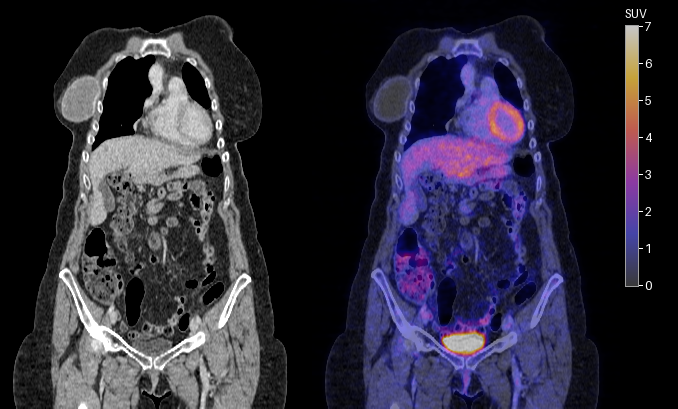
[18F]FDG PET/CT, coronal slice; CT on the left, PET fused with CT on the right.
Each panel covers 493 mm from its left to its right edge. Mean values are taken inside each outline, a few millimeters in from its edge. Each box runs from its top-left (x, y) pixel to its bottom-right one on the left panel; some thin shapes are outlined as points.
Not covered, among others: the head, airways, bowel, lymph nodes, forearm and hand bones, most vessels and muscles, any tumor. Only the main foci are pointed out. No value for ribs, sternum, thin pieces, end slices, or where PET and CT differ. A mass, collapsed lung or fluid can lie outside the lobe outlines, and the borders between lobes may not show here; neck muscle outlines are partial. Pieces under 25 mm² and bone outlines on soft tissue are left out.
The plane lies in the front part of the trunk.
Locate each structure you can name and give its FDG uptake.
Urinary bladder, (132, 340) to (171, 355), peak over SUV 7, where the scale ends. Gallbladder (98, 178) to (114, 211): SUVmean about 1.5, below the liver. The liver is at outline (133, 135) (144, 139) (153, 139) (159, 143) (170, 144) (178, 148) (185, 148) (189, 152) (198, 154) (199, 157) (187, 164) (172, 164) (161, 168) (158, 172) (142, 173) (141, 175) (139, 173) (131, 175) (130, 172) (127, 172) (128, 166) (121, 166) (118, 170) (105, 173) (97, 182) (97, 192) (100, 195) (106, 215) (99, 224) (92, 226) (88, 220) (88, 208) (92, 202) (92, 184) (88, 170) (90, 154) (108, 139) (132, 137), SUVmean about 2.7. The right middle lobe is at (92, 96) to (144, 147), SUVmean about 0.4, well below the liver. The left upper lobe is at (182, 62) to (210, 108), SUVmean about 0.4, well below the liver. The right upper lobe is at (103, 54) to (152, 100), SUVmean about 0.4, well below the liver. Stomach (133, 163) to (198, 185): SUVmean about 2.4, similar to the liver. Myocardium (177, 103) to (212, 145): SUVmean about 3.9, above the liver. Right atrium at (143, 96) to (153, 108). Left ventricle (184, 109) to (207, 142): SUVmean about 2.4, similar to the liver. Right ventricle, (149, 88) to (191, 145), SUVmean about 1.7, below the liver. The aorta is at (147, 62) to (163, 93). The left external iliac artery is at (196, 315) to (200, 322). The right iliac artery is at (108, 304) to (114, 312). The left external iliac or femoral vein is at (190, 319) to (197, 331). The right external iliac vein is at (110, 311) to (116, 324). Pulmonary artery (168, 77) to (183, 89): SUVmean about 1.2, below the liver. Left gluteus medius, (239, 291) to (253, 329), SUVmean about 0.8. Right gluteus medius, (51, 291) to (67, 342), SUVmean about 0.9. Left gluteus minimus (229, 296) to (240, 335): SUVmean about 0.7. Right gluteus minimus (65, 285) to (77, 340): SUVmean about 0.8. Left iliopsoas, outline (231, 283) (230, 295) (213, 325) (217, 340) (223, 343) (226, 349) (226, 361) (224, 362) (223, 370) (219, 376) (215, 376) (208, 367) (207, 349) (210, 341) (208, 340) (207, 332) (201, 327) (200, 321) (203, 313) (227, 292), SUVmean about 0.8. Right iliopsoas outline (80, 289) (88, 298) (106, 311) (108, 324) (98, 324) (98, 321) (87, 309) and (84, 356) to (97, 380): SUVmean about 0.9. The left acetabulum and pubic bone are at outline (198, 330) (204, 332) (202, 344) (188, 352) (182, 350) (179, 354) (174, 355) (166, 362) (163, 369) (154, 369) (153, 362) (156, 356) (172, 349) (180, 341) (195, 334), SUVmean about 1.1. Left ilium outline (243, 272) (249, 276) (250, 280) (235, 296) (226, 322) (221, 327) (217, 327) (220, 315) (231, 295) (232, 289): SUVmean about 1.4. Right ilium, acetabulum and pubic bone outline (62, 268) (69, 268) (81, 299) (93, 320) (98, 325) (107, 326) (113, 330) (130, 347) (142, 355) (149, 356) (151, 358) (151, 367) (149, 369) (148, 367) (143, 369) (124, 350) (105, 350) (103, 343) (90, 335) (80, 318) (70, 287) (59, 275): SUVmean about 1.2. The right femur is at (90, 340) to (101, 350) and (78, 401) to (86, 408). The sternum is at (141, 39) to (168, 55). Right ribs: (115, 56) to (123, 59) and (102, 79) to (106, 85) and (98, 101) to (101, 112) and (93, 122) to (97, 130) and (87, 135) to (93, 142) and (82, 150) to (87, 160) and (84, 174) to (88, 187). Left ribs: (188, 58) to (195, 65) and (205, 79) to (209, 87) and (213, 101) to (216, 110) and (216, 120) to (221, 128) and (218, 139) to (223, 147) and (223, 152) to (228, 160) and (225, 176) to (228, 188).
Increased uptake in or close to the urinary bladder lies at (130, 332) to (172, 354); peak over SUV 7, where the scale ends.